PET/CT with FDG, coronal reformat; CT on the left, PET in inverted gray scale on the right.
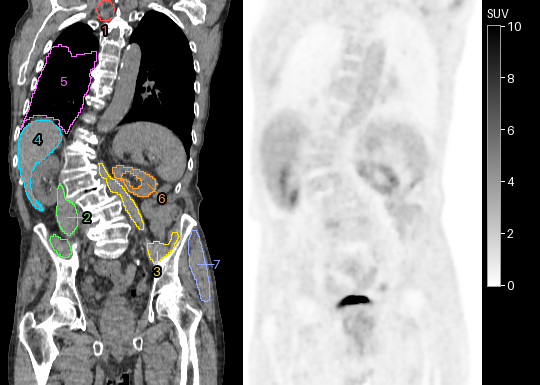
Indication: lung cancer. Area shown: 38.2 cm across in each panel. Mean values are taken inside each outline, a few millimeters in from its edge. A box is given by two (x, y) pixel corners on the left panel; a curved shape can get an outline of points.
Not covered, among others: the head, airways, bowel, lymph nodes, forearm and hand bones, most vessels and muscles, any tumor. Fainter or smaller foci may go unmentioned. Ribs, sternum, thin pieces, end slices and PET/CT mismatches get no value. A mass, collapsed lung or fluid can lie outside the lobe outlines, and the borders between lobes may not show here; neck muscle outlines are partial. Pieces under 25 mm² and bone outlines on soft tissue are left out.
The plane lies in the back part of the trunk.
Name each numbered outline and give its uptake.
1: right deep back muscles, SUVmean 1.0
2: right iliopsoas, SUVmean 0.7
3: left iliopsoas, SUVmean 0.7
4: liver, SUVmean 2.5
5: right lower lobe, SUVmean 0.6
6: left kidney, SUVmean 3.3
7: left gluteus medius, SUVmean 0.9
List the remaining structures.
Urinary bladder: (105, 297)-(125, 307); peak above SUV 10, the top of the scale
Right kidney: (31, 155)-(58, 205); SUVmean 3.8
Left lower lobe: (120, 53)-(192, 157); SUVmean 0.6
Left upper lobe: (130, 11)-(193, 103) and (191, 109)-(192, 119); SUVmean 0.4
Right upper lobe: (53, 23)-(96, 55); SUVmean 0.3
Spleen: (112, 123)-(185, 180); SUVmean 2.0
Aorta: (97, 42)-(140, 131); SUVmean 2.0
Left deep back muscles: (120, 0)-(137, 18); SUVmean 1.2
Right gluteus medius: (18, 236)-(45, 315); SUVmean 0.8
Left gluteus minimus: (177, 250)-(198, 303); SUVmean 0.8
Right gluteus minimus: outline (50, 265) (55, 271) (55, 286) (52, 294) (44, 308) (38, 312) (32, 312) (43, 296); SUVmean 0.8
Left ilium and acetabulum: outline (182, 214) (188, 214) (195, 224) (186, 237) (177, 258) (177, 279) (181, 291) (179, 294) (166, 293) (160, 297) (155, 306) (154, 317) (151, 322) (148, 316) (154, 280) (154, 267) (156, 262) (166, 257) (180, 240); SUVmean 1.0
Left inferior pubic (ischiopubic) ramus: (133, 336)-(141, 351); SUVmean 1.1
Right ilium and acetabulum: outline (38, 223) (41, 223) (44, 227) (47, 243) (57, 257) (69, 260) (73, 253) (75, 255) (74, 289) (85, 322) (84, 330) (71, 328) (75, 319) (71, 308) (65, 305) (53, 305) (50, 301) (56, 287) (57, 271) (48, 251) (33, 229); SUVmean 1.0
Right inferior pubic (ischiopubic) ramus: (93, 341)-(102, 356); SUVmean 0.9
Sacrum: (95, 248)-(123, 257)
Left femur: (156, 290)-(201, 384); SUVmean 0.6
Right femur: (20, 302)-(75, 384); SUVmean 0.6
Left scapula: (172, 0)-(204, 25); SUVmean 1.2
Right scapula: outline (50, 0) (55, 0) (56, 3) (58, 5) (59, 5) (60, 7) (63, 7) (64, 9) (74, 9) (75, 7) (83, 7) (83, 8) (82, 10) (57, 10) (56, 11) (54, 11) (52, 15) (51, 15) (50, 17) (45, 21) (45, 24) (43, 26) (41, 31) (40, 31) (38, 33) (36, 38) (34, 40) (34, 45) (33, 46) (33, 48) (31, 52) (29, 54) (29, 57) (28, 58) (28, 62) (27, 63) (27, 66) (24, 72) (24, 82) (23, 83) (18, 83) (18, 76) (20, 73) (20, 67) (21, 65) (22, 65) (23, 63) (26, 61) (28, 57) (28, 54) (30, 52) (32, 48) (32, 46) (34, 43) (34, 40) (35, 39) (35, 37) (37, 33) (39, 31) (45, 19) (48, 17) (50, 12) (52, 10) (52, 7) (51, 6) (51, 2); SUVmean 1.1
Vertebrae (parts of 14 levels): (116, 9)-(119, 17) and (128, 11)-(135, 20) and (109, 18)-(127, 27) and (100, 25)-(113, 32) and (117, 25)-(125, 43) and (99, 40)-(119, 59) and (94, 58)-(117, 75) and (92, 74)-(114, 89) and (91, 88)-(107, 103) and (80, 130)-(86, 133) and (78, 135)-(95, 141) and (68, 141)-(93, 152) and (62, 153)-(94, 171) and (63, 171)-(98, 198) and (76, 185)-(113, 215) and (89, 202)-(123, 226) and (87, 223)-(129, 245); SUVmean 1.5
Right ribs: outline (76, 14) (84, 14) (85, 17) (80, 18) (79, 20) (72, 22) (71, 24) (65, 25) (61, 29) (58, 29) (64, 21) (72, 18) and (88, 21)-(98, 29) and (100, 33)-(102, 41) and (43, 42)-(50, 53) and (36, 62)-(42, 71) and (31, 79)-(36, 90) and (23, 100)-(28, 115) and (14, 127)-(19, 140) and (13, 156)-(16, 166) and (19, 179)-(21, 184)
Left ribs: outline (150, 4) (160, 5) (166, 11) (171, 12) (181, 23) (182, 27) (176, 24) (162, 11) (149, 8) (148, 5) and (136, 12)-(141, 18) and (126, 26)-(130, 34) and (189, 42)-(195, 52) and (193, 62)-(198, 73) and (194, 83)-(198, 92) and (193, 104)-(198, 117) and (191, 132)-(195, 143) and (188, 158)-(192, 170) and (175, 185)-(179, 191)
On PET there is increased uptake at (93, 295)-(127, 308), in or next to the urinary bladder (peak above SUV 10, the top of the scale). Increased uptake in or close to the left kidney lies at (141, 169)-(144, 170), (144, 188)-(146, 191) and (146, 176)-(152, 185); highest among them: peak SUV 5.5 in this picture. On PET there is increased uptake at (36, 169)-(44, 196) and (46, 190)-(53, 205), in or next to the right kidney (highest among them: peak SUV 5.8 in this picture).